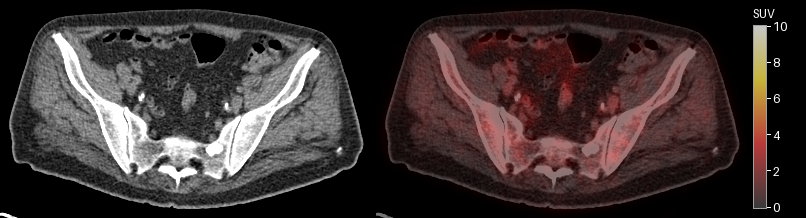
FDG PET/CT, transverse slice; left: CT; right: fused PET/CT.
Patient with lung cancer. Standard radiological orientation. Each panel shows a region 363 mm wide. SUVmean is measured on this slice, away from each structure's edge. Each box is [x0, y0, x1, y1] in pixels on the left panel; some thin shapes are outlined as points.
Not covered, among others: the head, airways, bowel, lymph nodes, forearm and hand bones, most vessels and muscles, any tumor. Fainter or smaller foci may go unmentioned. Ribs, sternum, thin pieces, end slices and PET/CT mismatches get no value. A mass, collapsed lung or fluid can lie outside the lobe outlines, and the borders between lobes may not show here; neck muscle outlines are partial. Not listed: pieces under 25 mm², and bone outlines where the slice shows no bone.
The slice passes through the pelvis.
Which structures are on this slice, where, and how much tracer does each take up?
Right iliac artery: [132, 75, 140, 83]. Left iliac vein at [232, 95, 243, 108]. Right iliac vein: [127, 82, 137, 94]. Left deep back muscles [184, 176, 212, 192]: SUVmean about 0.6. The right deep back muscles are at [142, 170, 172, 189], SUVmean about 0.8. The left gluteus maximus is at outline 299,147 311,147 320,155 309,162 267,172 251,182 233,185 242,172 261,159, SUVmean about 0.6. The right gluteus maximus is at outline 38,124 46,124 110,159 129,180 107,174 72,155 45,148 35,135, SUVmean about 0.6. The left gluteus medius is at [262, 72, 337, 146], SUVmean about 1.0. The right gluteus medius is at [33, 58, 103, 143], SUVmean about 1.0. Left gluteus minimus, outline 318,58 326,64 326,69 311,95 301,105 278,117 278,110 299,94 310,64, SUVmean about 0.8. Right gluteus minimus, outline 50,46 58,50 67,78 86,99 89,111 79,106 62,88 48,52, SUVmean about 1.0. Left iliopsoas outline 299,47 304,47 306,52 280,91 264,105 248,108 241,91 242,79 252,73 266,76: SUVmean about 0.9. The right iliopsoas is at [76, 44, 129, 100], SUVmean about 0.8. Left ilium outline 312,49 318,50 318,54 306,70 300,91 272,113 251,154 237,171 230,174 228,167 239,118 271,101 287,83 305,53: SUVmean about 1.6. The right ilium is at outline 56,33 60,33 74,50 87,83 107,101 123,109 129,161 127,171 111,154 95,107 71,83 64,56 53,37, SUVmean about 1.6. The sacrum is at [125, 112, 237, 185], SUVmean about 1.5.